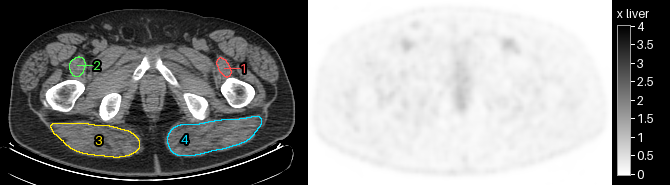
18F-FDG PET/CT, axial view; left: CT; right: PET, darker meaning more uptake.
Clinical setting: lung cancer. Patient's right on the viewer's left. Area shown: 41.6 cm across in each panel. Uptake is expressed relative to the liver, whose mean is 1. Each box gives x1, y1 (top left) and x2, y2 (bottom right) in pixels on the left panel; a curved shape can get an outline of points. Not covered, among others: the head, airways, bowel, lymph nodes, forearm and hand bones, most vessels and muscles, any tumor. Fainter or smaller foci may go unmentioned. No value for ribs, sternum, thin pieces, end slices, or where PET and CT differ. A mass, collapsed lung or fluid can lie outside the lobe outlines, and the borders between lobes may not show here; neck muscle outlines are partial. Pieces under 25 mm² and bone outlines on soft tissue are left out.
The slice passes through the pelvis.
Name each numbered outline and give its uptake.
1: left iliopsoas, mean uptake 0.2 times the liver's
2: right iliopsoas, mean uptake 0.3 times the liver's
3: right gluteus maximus, mean uptake 0.2 times the liver's
4: left gluteus maximus, mean uptake 0.2 times the liver's
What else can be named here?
Left ischium: x1=184 y1=93 x2=206 y2=119; mean uptake 0.3 times the liver's
Left pubic bone: outline 157,60 160,60 171,73 178,86 173,86 166,80 156,67
Right ischium: x1=100 y1=93 x2=120 y2=120; mean uptake 0.3 times the liver's
Right pubic bone: x1=132 y1=58 x2=148 y2=79
Left femur: x1=221 y1=78 x2=254 y2=107; mean uptake 0.2 times the liver's
Right femur: x1=46 y1=80 x2=84 y2=111; mean uptake 0.2 times the liver's